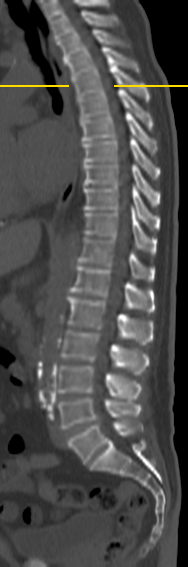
Sagittal CT along the spine; the yellow line, broken over the vertebra, marks the level of the next picture.
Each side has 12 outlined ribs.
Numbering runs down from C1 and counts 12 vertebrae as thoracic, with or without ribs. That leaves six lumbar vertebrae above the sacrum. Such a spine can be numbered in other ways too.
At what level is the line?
The line crosses the T5 vertebral body.
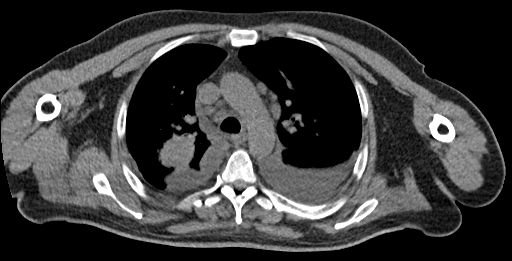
CT, axial slice, soft-tissue window.
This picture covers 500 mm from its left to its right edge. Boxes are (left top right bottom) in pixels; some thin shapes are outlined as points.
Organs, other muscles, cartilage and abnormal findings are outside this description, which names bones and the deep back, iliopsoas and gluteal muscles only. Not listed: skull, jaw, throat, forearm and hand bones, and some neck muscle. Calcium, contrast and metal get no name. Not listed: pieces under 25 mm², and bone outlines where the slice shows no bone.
[{"structure": "T5 vertebra", "location": "(223 149 254 181) and outline 223,188 228,193 234,194 235,197 243,197 256,191 253,196 246,199 240,206 239,222 237,222 237,211 234,203 221,192"}, {"structure": "part of T6", "location": "(258 197 271 207) and (206 197 217 204) and (224 186 234 193) and (243 186 253 195)"}, {"structure": "left 3rd rib", "location": "(294 33 325 50)"}, {"structure": "left 4th rib", "location": "(355 82 367 116)"}, {"structure": "left 5th rib", "location": "(354 148 367 179)"}, {"structure": "left 6th rib", "location": "outline 260,185 297,205 327,206 340,200 344,202 328,215 309,218 277,209"}, {"structure": "right 3rd rib", "location": "(151 37 188 61)"}, {"structure": "right 4th rib", "location": "(118 105 125 138)"}, {"structure": "right 5th rib", "location": "(124 166 145 196)"}, {"structure": "right 6th rib", "location": "(189 175 222 206)"}, {"structure": "sternum", "location": "(230 29 257 45)"}, {"structure": "left humerus", "location": "(430 114 454 142)"}, {"structure": "right humerus", "location": "(36 94 60 120)"}, {"structure": "left scapula", "location": "outline 372,199 376,200 376,205 366,216 357,222 339,229 336,228 336,224 348,220 364,203"}, {"structure": "right scapula", "location": "outline 97,174 102,174 106,178 114,196 121,204 141,216 135,217 112,197 100,193 93,181"}, {"structure": "left deep back muscles", "location": "(243 202 277 224)"}, {"structure": "right deep back muscles", "location": "(198 200 233 221)"}]